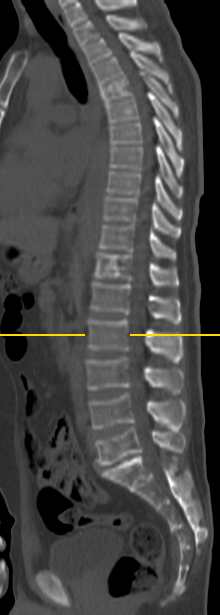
The yellow line on this side view shows where the following axial slice lies.
The line crosses the L2 vertebral body.
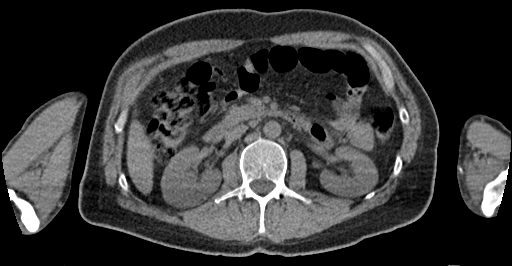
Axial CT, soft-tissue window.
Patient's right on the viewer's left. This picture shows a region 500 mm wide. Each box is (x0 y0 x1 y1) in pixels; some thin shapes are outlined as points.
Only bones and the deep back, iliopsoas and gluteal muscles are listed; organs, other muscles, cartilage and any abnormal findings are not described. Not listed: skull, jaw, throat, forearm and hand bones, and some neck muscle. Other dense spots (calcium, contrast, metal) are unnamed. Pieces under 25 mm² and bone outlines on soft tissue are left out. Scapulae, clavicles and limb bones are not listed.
| Structure | Location |
|---|---|
| L2 vertebra | outline 261,138 282,148 287,162 283,185 303,198 280,191 277,197 271,197 263,206 263,231 260,231 260,202 253,196 232,194 215,201 243,184 241,154 246,146 |
| left 10th rib | (400 108 408 121) |
| left 11th rib | (394 157 400 173) |
| right 11th rib | (120 174 126 188) |
| left deep back muscles | (268 200 342 239) |
| right deep back muscles | (188 202 257 239) |
| left psoas | (289 151 305 187) |
| right psoas | (223 155 236 185) |